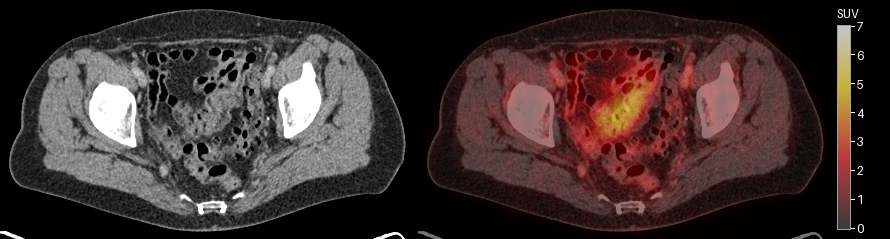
[18F]FDG PET/CT, axial slice; CT on the left, PET fused with CT on the right.
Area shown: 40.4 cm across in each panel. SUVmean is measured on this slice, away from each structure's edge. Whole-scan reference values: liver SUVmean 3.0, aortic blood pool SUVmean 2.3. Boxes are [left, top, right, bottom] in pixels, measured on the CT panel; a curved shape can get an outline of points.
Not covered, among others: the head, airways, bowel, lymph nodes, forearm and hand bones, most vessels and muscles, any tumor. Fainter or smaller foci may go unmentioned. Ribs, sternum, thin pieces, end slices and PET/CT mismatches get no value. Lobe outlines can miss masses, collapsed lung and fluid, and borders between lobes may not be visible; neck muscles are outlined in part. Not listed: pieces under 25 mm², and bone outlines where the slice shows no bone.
Pelvic level.
[{"structure": "left external iliac or femoral artery", "location": "[266, 64, 275, 74]"}, {"structure": "right external iliac or femoral artery", "location": "[131, 66, 139, 75]"}, {"structure": "left external iliac or femoral vein", "location": "[262, 70, 270, 88]"}, {"structure": "right external iliac or femoral vein", "location": "[137, 72, 147, 86]"}, {"structure": "left gluteus maximus", "location": "outline 363,132 367,133 367,154 359,165 305,178 265,202 249,202 249,196 260,181 297,153", "uptake": "SUVmean about 0.5"}, {"structure": "right gluteus maximus", "location": "outline 48,142 72,152 107,156 144,170 181,199 184,211 163,208 121,189 89,182 52,168 46,157", "uptake": "SUVmean about 0.6"}, {"structure": "left gluteus medius", "location": "[311, 64, 367, 140]", "uptake": "SUVmean about 0.7"}, {"structure": "right gluteus medius", "location": "[40, 81, 84, 149]", "uptake": "SUVmean about 0.6"}, {"structure": "left gluteus minimus", "location": "[310, 62, 338, 131]", "uptake": "SUVmean about 0.7"}, {"structure": "right gluteus minimus", "location": "outline 74,82 78,84 82,108 105,138 86,131 72,114 68,96", "uptake": "SUVmean about 0.8"}, {"structure": "left iliopsoas", "location": "[274, 42, 319, 83]", "uptake": "SUVmean about 0.8"}, {"structure": "right iliopsoas", "location": "[86, 53, 133, 86]", "uptake": "SUVmean about 0.8"}, {"structure": "left ilium and acetabulum", "location": "[279, 62, 321, 137]", "uptake": "SUVmean about 1.1"}, {"structure": "right ilium and acetabulum", "location": "[89, 82, 135, 146]", "uptake": "SUVmean about 0.9"}, {"structure": "coccyx or lowest sacrum", "location": "[197, 201, 225, 212] and [233, 193, 242, 197]"}]
There is increased uptake at [200, 105, 211, 111] (peak SUV 4.8 in this picture).